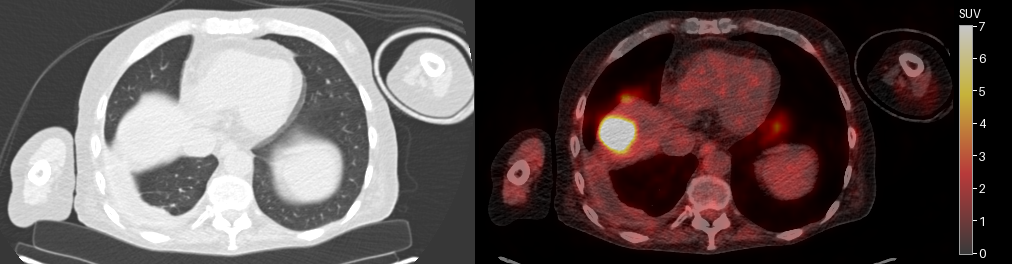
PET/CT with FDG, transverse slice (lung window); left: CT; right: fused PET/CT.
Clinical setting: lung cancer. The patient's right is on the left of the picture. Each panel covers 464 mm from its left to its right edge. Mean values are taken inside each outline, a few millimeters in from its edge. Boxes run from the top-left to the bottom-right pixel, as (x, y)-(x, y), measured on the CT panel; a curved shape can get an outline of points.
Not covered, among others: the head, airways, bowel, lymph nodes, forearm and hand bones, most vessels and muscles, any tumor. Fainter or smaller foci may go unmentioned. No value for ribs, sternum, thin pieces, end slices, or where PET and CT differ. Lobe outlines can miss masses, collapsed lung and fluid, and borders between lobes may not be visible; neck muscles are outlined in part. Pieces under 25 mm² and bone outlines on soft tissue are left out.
Level of the lung bases and upper abdomen.
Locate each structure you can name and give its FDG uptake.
Liver at (117, 96)-(193, 165). Lower lobe of the left lung (251, 105)-(368, 230): mean SUV 0.3. Lower lobe of the right lung, (131, 154)-(217, 218) and (135, 213)-(151, 218), mean SUV 0.6. The middle lobe of the right lung is at outline (187, 34) (193, 37) (193, 44) (183, 62) (179, 96) (175, 99) (160, 92) (143, 93) (120, 117) (113, 138) (107, 142) (104, 138) (107, 100) (124, 71) (161, 43), mean SUV 0.3. Upper lobe of the left lung (263, 34)-(363, 112): mean SUV 0.2. Spleen (284, 153)-(337, 198): mean SUV 1.8. Stomach with its contents: (278, 157)-(296, 170). Heart muscle, (238, 59)-(300, 132), mean SUV 1.1. Right atrium: (186, 90)-(213, 119). Left ventricle, (258, 65)-(294, 112), mean SUV 1.2. Right ventricle, (198, 50)-(274, 109), mean SUV 1.4. Aorta, (223, 151)-(251, 175), mean SUV 1.4. IVC (183, 128)-(214, 155): mean SUV 1.5. The left paraspinal muscles are at (238, 227)-(280, 246), mean SUV 1.1. Right paraspinal muscles (181, 230)-(226, 246): mean SUV 0.9. Left humerus (420, 53)-(444, 76): mean SUV 0.8. Right humerus, (28, 160)-(50, 185), mean SUV 1.1. Sternum: (217, 20)-(241, 33). The vertebrae (parts of two levels) are at (214, 205)-(230, 224) and (234, 213)-(250, 224) and (217, 225)-(248, 249). Right ribs: (132, 39)-(155, 58) and (98, 96)-(106, 116) and (92, 136)-(99, 156) and (97, 173)-(103, 193) and (104, 205)-(122, 226) and (192, 206)-(212, 227) and (140, 233)-(168, 242). Left ribs: (299, 26)-(334, 52) and (360, 85)-(370, 109) and (369, 126)-(376, 147) and (364, 165)-(371, 187) and (343, 200)-(359, 222) and (298, 230)-(323, 239).
There is a focus of increased uptake in the liver (peak above the display maximum of SUV 7), at (120, 116)-(156, 153).